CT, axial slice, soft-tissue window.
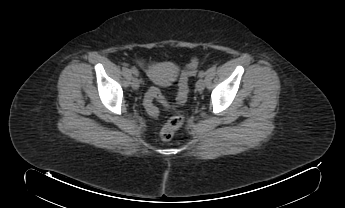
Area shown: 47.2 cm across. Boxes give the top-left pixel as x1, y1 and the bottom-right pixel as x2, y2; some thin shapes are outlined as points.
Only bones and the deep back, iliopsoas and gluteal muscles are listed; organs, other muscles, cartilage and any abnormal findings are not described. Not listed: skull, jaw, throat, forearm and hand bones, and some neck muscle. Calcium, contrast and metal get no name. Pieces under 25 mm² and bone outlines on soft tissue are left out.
The slice passes through the pelvis.
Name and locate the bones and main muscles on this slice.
On this slice:
- Left iliac bone: x1=211 y1=66 x2=243 y2=112
- Right iliac bone and acetabulum: x1=95 y1=64 x2=122 y2=113
- Coccyx or lowest sacrum: x1=158 y1=149 x2=180 y2=154
- Left gluteus maximus: x1=192 y1=116 x2=272 y2=159
- Right gluteus maximus: x1=59 y1=110 x2=145 y2=155
- Left gluteus medius: x1=226 y1=68 x2=276 y2=122
- Right gluteus medius: x1=59 y1=68 x2=87 y2=113
- Left gluteus minimus: outline 252,68 256,68 258,71 251,88 239,105 232,109 244,75
- Right gluteus minimus: x1=80 y1=66 x2=103 y2=109
- Left iliopsoas muscle: x1=203 y1=55 x2=246 y2=87
- Right iliopsoas muscle: x1=90 y1=55 x2=130 y2=86